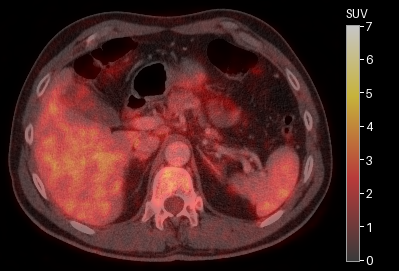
[18F]FDG PET/CT, transverse slice; fused image.
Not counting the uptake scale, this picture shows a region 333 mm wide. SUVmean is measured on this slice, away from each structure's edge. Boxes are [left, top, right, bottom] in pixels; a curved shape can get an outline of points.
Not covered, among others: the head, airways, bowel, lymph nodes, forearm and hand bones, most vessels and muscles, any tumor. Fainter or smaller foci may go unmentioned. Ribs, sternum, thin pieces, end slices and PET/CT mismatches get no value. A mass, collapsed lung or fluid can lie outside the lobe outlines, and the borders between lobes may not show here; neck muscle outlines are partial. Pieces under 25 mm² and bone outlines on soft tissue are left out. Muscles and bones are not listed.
Abdominal level.
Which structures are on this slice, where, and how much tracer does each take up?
Outlined structures:
- Left adrenal gland: [199, 151, 219, 176]
- Right adrenal gland: [130, 154, 150, 160]
- Gallbladder: [60, 84, 116, 123]; SUVmean about 1.6
- Liver: [34, 67, 147, 225]; SUVmean about 2.6
- Pancreas: [168, 92, 198, 113]
- Spleen: [228, 146, 298, 216]; SUVmean about 2.2
- Stomach: [131, 58, 207, 102]; SUVmean about 0.4
- Aorta: [165, 141, 189, 165]; SUVmean about 2.0
- Inferior vena cava: [134, 135, 158, 153]; SUVmean about 2.0
- Portal and splenic vein: [217, 146, 250, 171] and [131, 117, 158, 130]